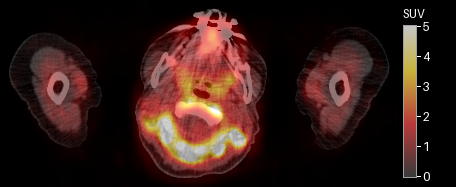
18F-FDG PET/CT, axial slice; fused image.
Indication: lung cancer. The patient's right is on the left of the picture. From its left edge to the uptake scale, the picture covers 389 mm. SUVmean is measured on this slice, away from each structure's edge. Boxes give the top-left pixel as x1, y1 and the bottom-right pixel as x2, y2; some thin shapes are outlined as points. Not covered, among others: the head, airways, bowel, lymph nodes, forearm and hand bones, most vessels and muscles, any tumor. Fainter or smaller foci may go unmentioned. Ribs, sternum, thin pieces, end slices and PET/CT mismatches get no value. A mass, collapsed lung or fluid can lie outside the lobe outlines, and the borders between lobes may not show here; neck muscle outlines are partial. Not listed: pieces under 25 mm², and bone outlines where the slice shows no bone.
Level of the upper cervical spine.
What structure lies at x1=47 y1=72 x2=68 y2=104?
Right humerus, SUVmean 0.7.
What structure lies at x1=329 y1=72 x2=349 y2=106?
Left humerus, SUVmean 0.7.
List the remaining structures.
Cervical vertebrae (parts of two levels): x1=176 y1=102 x2=186 y2=117 and x1=185 y1=102 x2=217 y2=123 and x1=214 y1=110 x2=221 y2=121
Increased uptake at the level of the upper neck, near the midline, behind the spine covers x1=143 y1=111 x2=246 y2=164 (peak above SUV 5, the top of the scale). There is a focus of increased uptake at the level of the upper neck, near the midline, next to the spine (peak above SUV 5, the top of the scale), at x1=180 y1=75 x2=224 y2=121. A focus of increased uptake lies at the level of the upper neck, left of the midline, in front of the spine, at x1=208 y1=75 x2=235 y2=96; peak SUV 3.4 in this picture. A focus of increased uptake lies at the level of the upper neck, over 4 cm in front of the spine, at x1=210 y1=33 x2=214 y2=39; peak SUV 2.7 in this picture. At the edge of a vertebra, degenerative change or muscle can take up FDG; infection, inflammation or a tumor can look the same.